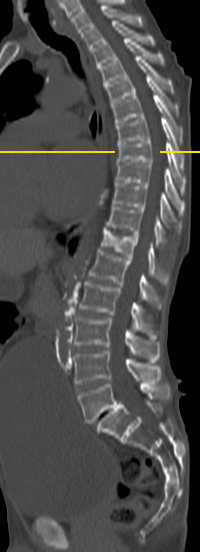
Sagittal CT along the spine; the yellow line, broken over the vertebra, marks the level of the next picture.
The line crosses the T8 vertebral body.
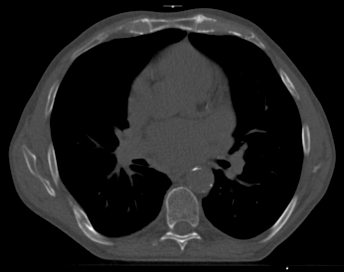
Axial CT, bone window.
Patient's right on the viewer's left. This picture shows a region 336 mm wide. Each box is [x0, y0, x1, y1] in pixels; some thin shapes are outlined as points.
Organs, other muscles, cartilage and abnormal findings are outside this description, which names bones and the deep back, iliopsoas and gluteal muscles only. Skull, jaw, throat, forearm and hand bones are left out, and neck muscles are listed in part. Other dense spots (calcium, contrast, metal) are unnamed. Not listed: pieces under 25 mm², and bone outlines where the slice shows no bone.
| Structure | Location |
|---|---|
| part of T7 | [178, 242, 186, 248] |
| T8 vertebra | [151, 188, 200, 245] |
| left 5th rib | [245, 34, 265, 48] |
| left 6th rib | [280, 71, 299, 99] |
| left 7th rib | [301, 126, 310, 154] |
| left 8th rib | outline 294,197 296,197 296,202 293,210 279,230 266,241 260,242 271,233 272,226 |
| right 5th rib | [72, 37, 102, 59] |
| right 6th rib | [44, 83, 57, 116] |
| right 7th rib | [47, 145, 59, 185] |
| right 8th rib | outline 74,206 85,214 89,224 98,234 113,244 103,244 90,239 78,225 |
| sternum | [147, 16, 196, 31] |
| right scapula | outline 24,147 35,156 36,168 49,181 54,191 53,195 28,168 23,154 |
| left deep back muscles | [187, 242, 226, 254] |
| right deep back muscles | [137, 242, 177, 254] |